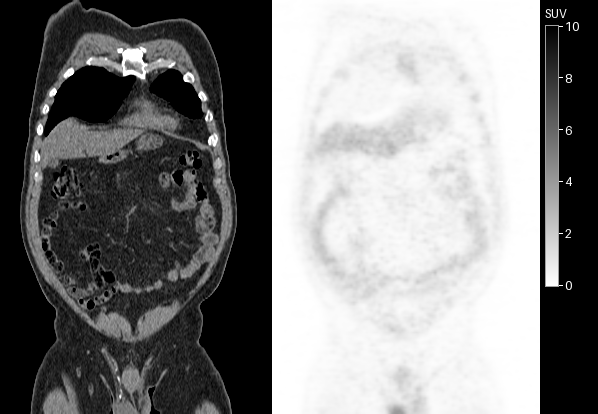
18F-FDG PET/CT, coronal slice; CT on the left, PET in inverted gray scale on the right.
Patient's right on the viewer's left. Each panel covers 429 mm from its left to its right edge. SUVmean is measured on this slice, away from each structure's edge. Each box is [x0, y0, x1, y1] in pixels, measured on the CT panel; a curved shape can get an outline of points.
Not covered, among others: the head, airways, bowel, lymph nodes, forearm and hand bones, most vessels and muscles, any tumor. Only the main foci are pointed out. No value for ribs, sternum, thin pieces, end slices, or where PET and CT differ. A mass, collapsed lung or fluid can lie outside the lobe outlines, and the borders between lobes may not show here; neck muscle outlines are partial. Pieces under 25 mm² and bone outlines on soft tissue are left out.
The plane lies in the front part of the trunk.
Gallbladder: [48, 159, 58, 168]. The liver is at [40, 118, 142, 168], SUVmean 1.9. Right lower lobe at [45, 112, 66, 134]. The right middle lobe is at [52, 81, 127, 121], SUVmean 0.3. Left upper lobe, [150, 69, 201, 117], SUVmean 0.4. Right upper lobe [68, 67, 133, 91]: SUVmean 0.4. Stomach [136, 133, 161, 151] and [99, 150, 129, 164]: SUVmean 1.2. The right ventricle is at [124, 101, 172, 128], SUVmean 1.2. Right ribs: [86, 60, 88, 63] and [64, 69, 72, 78] and [50, 90, 55, 96] and [42, 105, 48, 113] and [38, 126, 41, 134] and [35, 152, 39, 162]. Left ribs: [183, 73, 193, 81] and [198, 92, 205, 100] and [205, 111, 210, 121] and [208, 135, 216, 145].